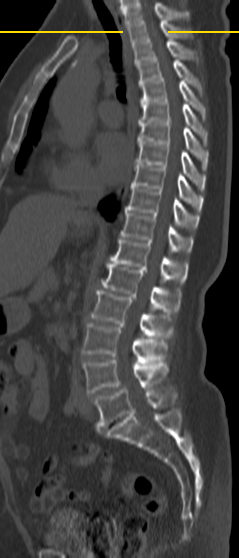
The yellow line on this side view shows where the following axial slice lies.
The line runs through the body of T2.
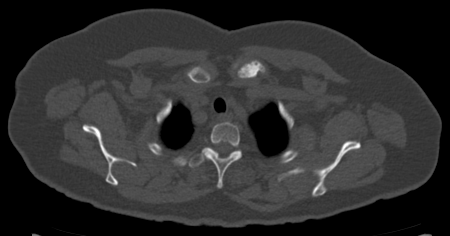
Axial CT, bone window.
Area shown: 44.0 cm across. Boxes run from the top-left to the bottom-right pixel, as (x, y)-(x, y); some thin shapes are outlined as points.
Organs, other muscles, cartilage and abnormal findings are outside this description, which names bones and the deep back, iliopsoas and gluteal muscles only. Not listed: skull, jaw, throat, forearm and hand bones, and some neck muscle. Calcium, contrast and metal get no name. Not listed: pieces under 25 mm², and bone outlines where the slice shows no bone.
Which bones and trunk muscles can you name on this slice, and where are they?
| Structure | Location |
|---|---|
| T2 | (211, 123)-(239, 146) and outline (234, 151) (238, 151) (241, 155) (224, 170) (221, 186) (218, 187) (219, 173) (215, 164) (205, 153) (214, 152) (220, 158) (226, 158) |
| part of T3 | (189, 154)-(203, 165) and (203, 148)-(212, 152) |
| left rib 1 | (279, 103)-(293, 128) |
| left rib 2 | (282, 151)-(296, 162) |
| right rib 1 | (157, 101)-(170, 122) |
| right rib 2 | (148, 143)-(161, 154) |
| right rib 3 | (174, 157)-(186, 164) |
| sternum | (233, 61)-(240, 68) |
| left clavicle | (236, 58)-(264, 78) |
| right clavicle | (187, 66)-(210, 83) |
| left scapula | outline (346, 140) (357, 141) (359, 148) (342, 156) (325, 177) (325, 191) (314, 195) (312, 190) (317, 178) (311, 171) (291, 172) (307, 162) (316, 168) (327, 165) |
| right scapula | outline (84, 125) (93, 125) (99, 129) (103, 143) (111, 154) (135, 163) (132, 165) (119, 161) (112, 166) (111, 172) (116, 184) (106, 180) (108, 163) (97, 138) (85, 131) |
| left paraspinal muscles | (227, 163)-(256, 190) |
| right paraspinal muscles | (184, 163)-(215, 187) |